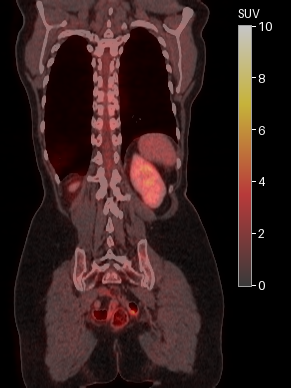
PET/CT with FDG, coronal view; PET fused with CT.
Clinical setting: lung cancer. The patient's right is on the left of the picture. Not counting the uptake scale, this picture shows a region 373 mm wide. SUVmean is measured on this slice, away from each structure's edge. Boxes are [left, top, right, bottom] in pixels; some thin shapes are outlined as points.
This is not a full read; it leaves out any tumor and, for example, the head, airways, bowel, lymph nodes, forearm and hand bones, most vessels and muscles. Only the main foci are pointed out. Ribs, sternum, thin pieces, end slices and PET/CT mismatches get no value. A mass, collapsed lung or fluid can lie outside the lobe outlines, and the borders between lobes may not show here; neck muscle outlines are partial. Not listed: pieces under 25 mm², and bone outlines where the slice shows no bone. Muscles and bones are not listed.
The plane lies in the back part of the trunk.
The left kidney is at [130, 154, 166, 207], SUVmean about 3.5. The right kidney is at [68, 182, 79, 190]. The left lower lobe is at [118, 41, 176, 156], SUVmean about 0.5. Right lower lobe, [45, 58, 92, 175], SUVmean about 0.5. Left upper lobe at [127, 28, 158, 46]. Right upper lobe, [51, 36, 90, 70], SUVmean about 0.6. The spleen is at [137, 133, 176, 164], SUVmean about 2.2.
On PET there is increased uptake at [139, 165, 151, 173] and [143, 176, 153, 185], in or next to the left kidney (brightest of these: peak SUV 4.7 in this picture).